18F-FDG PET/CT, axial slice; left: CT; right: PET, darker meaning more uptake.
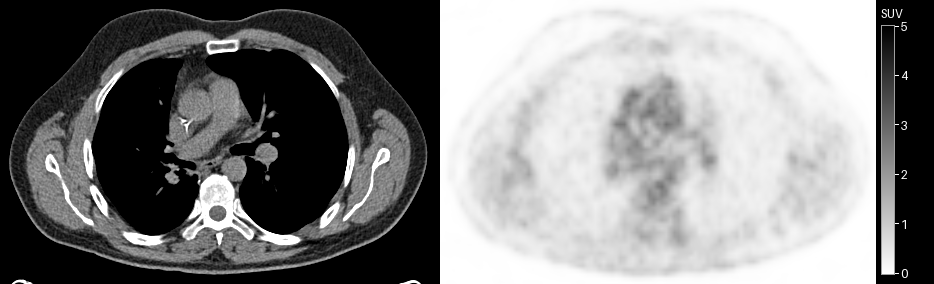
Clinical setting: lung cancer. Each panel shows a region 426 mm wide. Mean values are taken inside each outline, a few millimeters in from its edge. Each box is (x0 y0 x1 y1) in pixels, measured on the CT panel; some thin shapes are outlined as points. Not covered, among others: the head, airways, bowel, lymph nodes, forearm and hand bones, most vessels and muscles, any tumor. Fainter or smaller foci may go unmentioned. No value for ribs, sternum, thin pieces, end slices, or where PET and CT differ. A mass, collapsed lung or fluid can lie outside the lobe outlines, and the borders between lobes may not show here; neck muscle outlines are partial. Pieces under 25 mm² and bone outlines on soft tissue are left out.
Chest.
[{"structure": "left lower lobe", "location": "(240 158 342 232)", "uptake": "SUVmean about 0.5"}, {"structure": "right lower lobe", "location": "(93 127 198 234)", "uptake": "SUVmean about 0.5"}, {"structure": "right middle lobe", "location": "(94 61 173 155)", "uptake": "SUVmean about 0.4"}, {"structure": "left upper lobe", "location": "(206 50 347 172)", "uptake": "SUVmean about 0.4"}, {"structure": "right upper lobe", "location": "(151 59 179 89)"}, {"structure": "aorta", "location": "(179 89 210 120) and (220 156 245 180)", "uptake": "SUVmean about 2.0"}, {"structure": "pulmonary artery", "location": "(180 78 239 158) and (260 144 278 161)", "uptake": "SUVmean about 1.9"}, {"structure": "left deep back muscles", "location": "(223 230 259 254)", "uptake": "SUVmean about 1.3"}, {"structure": "right deep back muscles", "location": "(176 230 215 252)", "uptake": "SUVmean about 1.1"}, {"structure": "left scapula", "location": "outline 383,148 389,152 388,159 374,170 372,187 364,201 344,220 344,217 367,193 373,162 379,150"}, {"structure": "right scapula", "location": "outline 48,155 51,155 58,165 71,203 82,215 90,219 92,224 84,221 66,200 60,178 46,167 45,161"}, {"structure": "sternum", "location": "(207 40 237 54)"}, {"structure": "vertebrae (parts of two levels)", "location": "outline 213,175 225,176 225,180 230,182 232,214 252,230 252,237 245,237 230,225 219,229 203,226 192,238 183,237 185,230 202,214 200,189 203,182 and (217 232 221 243)", "uptake": "SUVmean about 1.3"}, {"structure": "right ribs", "location": "(96 73 119 111) and (85 139 92 177) and (91 186 107 215) and (188 201 200 220) and (125 233 162 245)"}, {"structure": "left ribs", "location": "(311 64 338 97) and (345 147 353 186) and outline 237,200 241,209 262,229 279,235 295,236 298,240 293,243 276,243 260,238 261,232 235,213 234,205 and (320 204 338 228)"}]